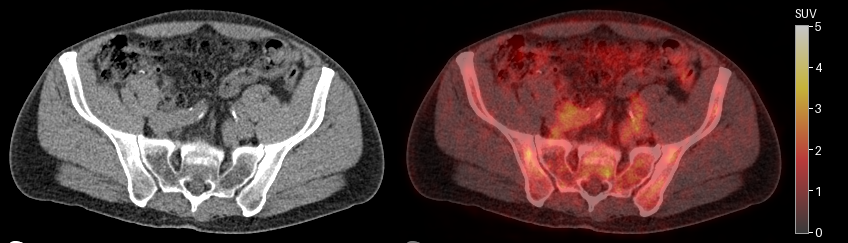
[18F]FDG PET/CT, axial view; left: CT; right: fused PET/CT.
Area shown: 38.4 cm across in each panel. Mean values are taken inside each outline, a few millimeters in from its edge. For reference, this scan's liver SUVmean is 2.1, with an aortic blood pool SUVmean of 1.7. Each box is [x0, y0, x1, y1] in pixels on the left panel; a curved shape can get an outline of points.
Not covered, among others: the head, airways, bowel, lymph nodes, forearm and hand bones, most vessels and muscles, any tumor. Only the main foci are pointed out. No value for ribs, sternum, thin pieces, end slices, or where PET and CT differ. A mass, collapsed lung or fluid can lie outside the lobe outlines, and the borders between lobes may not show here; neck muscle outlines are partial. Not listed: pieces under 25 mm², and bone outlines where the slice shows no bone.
Pelvic level.
| Structure | Location | Uptake |
|---|---|---|
| left iliac artery | [233, 104, 246, 117] | - |
| right iliac artery | [167, 101, 206, 122] | mean SUV 2.0, similar to the liver |
| left iliac vein | [230, 120, 253, 137] | mean SUV 2.0, similar to the liver |
| right iliac vein | [150, 112, 170, 130] | mean SUV 1.7, below the liver |
| left paraspinal muscles | [200, 200, 233, 217] | mean SUV 0.6 |
| right paraspinal muscles | [156, 194, 189, 214] | mean SUV 0.9 |
| left gluteus maximus | [267, 178, 341, 213] | mean SUV 0.4 |
| right gluteus maximus | [54, 164, 124, 200] | mean SUV 0.4 |
| left gluteus medius | [273, 94, 358, 190] | mean SUV 0.6 |
| right gluteus medius | [37, 89, 122, 179] | mean SUV 0.6 |
| left gluteus minimus | [317, 80, 341, 131] | mean SUV 0.5 |
| right gluteus minimus | outline 57,71 61,72 64,78 70,103 87,123 77,122 60,110 56,87 | mean SUV 0.6 |
| left iliopsoas muscle | [240, 68, 321, 140] | mean SUV 0.8 |
| right iliopsoas muscle | [82, 69, 158, 131] | mean SUV 0.8 |
| left iliac bone | outline 322,68 333,71 324,101 323,119 312,133 286,152 261,208 245,216 236,198 256,176 265,156 262,149 267,144 284,140 304,125 319,88 | mean SUV 1.7 |
| right iliac bone | outline 65,52 76,54 76,70 87,105 106,123 139,138 136,141 139,160 155,186 152,196 142,207 131,200 128,178 111,138 74,107 59,60 | mean SUV 1.6 |
| sacrum | [139, 138, 262, 211] | mean SUV 1.9 |